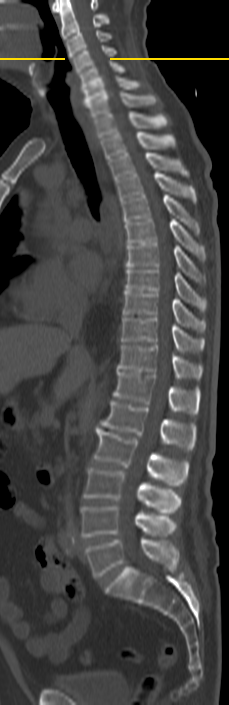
Sagittal CT along the spine; the yellow line, broken over the vertebra, marks the level of the next picture.
The line runs through the body of C4.
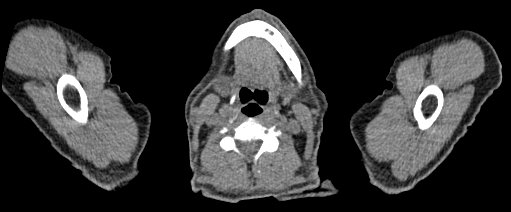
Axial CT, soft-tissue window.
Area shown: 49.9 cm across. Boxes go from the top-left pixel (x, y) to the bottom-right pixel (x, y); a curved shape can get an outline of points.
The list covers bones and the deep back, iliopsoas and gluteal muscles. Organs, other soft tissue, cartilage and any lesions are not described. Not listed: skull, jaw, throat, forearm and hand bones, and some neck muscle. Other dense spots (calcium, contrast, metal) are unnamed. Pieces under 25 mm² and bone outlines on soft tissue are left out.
| Structure | Location |
|---|---|
| C4 vertebra | (235, 121) to (280, 160) |
| part of C5 | (220, 136) to (233, 149) |
| left humerus | (414, 83) to (442, 130) |
| right humerus | (57, 73) to (87, 123) |